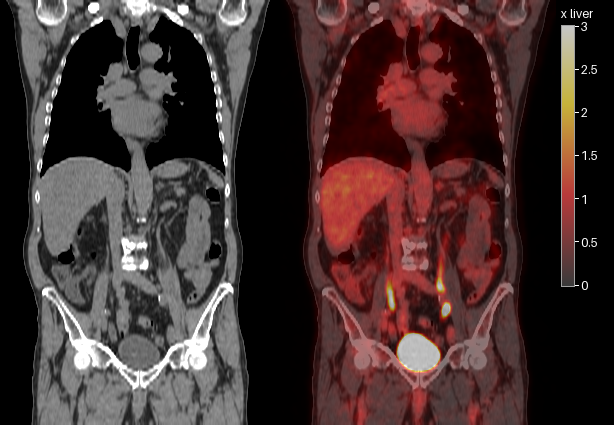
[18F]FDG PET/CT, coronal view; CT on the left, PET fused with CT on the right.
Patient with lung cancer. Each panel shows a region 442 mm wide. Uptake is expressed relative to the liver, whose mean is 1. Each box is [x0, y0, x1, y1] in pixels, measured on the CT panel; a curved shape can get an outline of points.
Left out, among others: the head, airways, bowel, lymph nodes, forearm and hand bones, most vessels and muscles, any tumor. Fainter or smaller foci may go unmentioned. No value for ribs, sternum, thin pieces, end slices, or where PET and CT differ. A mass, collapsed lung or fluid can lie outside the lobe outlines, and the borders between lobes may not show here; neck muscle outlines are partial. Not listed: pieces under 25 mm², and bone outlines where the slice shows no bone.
The plane lies in the middle of the trunk.
Outlined structures:
Left adrenal: [156, 181, 164, 193]
Bladder: [119, 337, 159, 368]; peak above the display maximum of 3 x liver
Liver: [40, 156, 114, 255]; mean uptake on this slice 1.1 times the whole liver's mean
Lower lobe of the left lung: [146, 119, 224, 171]; about 0.2 x liver
Lower lobe of the right lung: [40, 112, 130, 174]; about 0.4 x liver
Middle lobe of the right lung: [48, 94, 107, 143]; about 0.3 x liver
Upper lobe of the left lung: [150, 19, 217, 127]; about 0.3 x liver
Upper lobe of the right lung: [57, 22, 121, 96]; about 0.3 x liver
Pancreas: [173, 187, 184, 196]
Spleen: outline 200,162 202,162 203,166 207,166 211,172 214,172 218,178 220,178 222,181 222,186 219,186 218,183 214,183 213,180 210,180 208,177 207,169 203,168 203,166 200,165
Stomach with its contents: [156, 159, 187, 177]; about 0.5 x liver
Left atrium: [114, 97, 155, 133]; about 0.8 x liver
Aorta: [131, 147, 151, 215] and [142, 44, 161, 58]; about 0.8 x liver
Left iliac artery: [158, 294, 164, 305]
Left external iliac artery: [168, 325, 172, 330]
Right iliac artery: [116, 287, 124, 299] and [104, 309, 108, 315]
Left iliac vein: [126, 272, 155, 293]; about 0.8 x liver
Left external iliac vein: [167, 331, 174, 343]
Right common iliac vein: [113, 272, 125, 290]; about 0.9 x liver
Right iliac vein: [101, 319, 107, 330]
IVC: [106, 175, 124, 261]; about 0.8 x liver
Pulmonary artery: [106, 81, 134, 96] and [140, 72, 160, 83]; about 0.9 x liver
Left gluteus medius: [225, 300, 237, 352]; about 0.2 x liver
Right gluteus medius: [42, 312, 51, 346]; about 0.2 x liver
Left gluteus minimus: [213, 303, 227, 355]; about 0.2 x liver
Right gluteus minimus: [49, 300, 62, 349]; about 0.3 x liver
Left iliopsoas muscle: outline 166,266 172,269 176,275 180,299 186,312 189,309 198,309 211,297 190,336 185,336 184,340 178,340 178,337 175,336 173,319 161,286 161,272 164,271 and [197, 366, 215, 396]; about 0.2 x liver
Right iliopsoas muscle: outline 103,272 106,275 106,293 101,324 96,340 89,340 79,322 71,315 66,303 72,309 84,312 84,315 88,316 91,311 97,281 and [62, 372, 79, 396]; about 0.4 x liver
Left iliac bone, acetabulum and pubis: outline 220,284 230,284 231,290 221,297 213,309 207,346 191,347 186,368 183,365 180,368 164,365 149,383 141,386 140,372 147,372 153,366 158,366 159,362 167,355 168,350 174,347 175,344 183,344 184,341 192,340 203,312 206,311 214,299 214,294; about 0.4 x liver
Right iliac bone, acetabulum and pubis: outline 44,287 52,287 52,290 55,291 63,305 66,306 67,311 77,322 87,341 97,341 103,347 107,347 115,358 122,362 123,366 126,366 127,369 132,369 133,372 137,372 137,386 132,386 114,365 106,365 105,368 98,368 97,365 92,365 90,356 85,355 84,352 80,352 79,349 73,346 60,309 48,296 44,296; about 0.6 x liver
Left clavicle: [178, 6, 187, 15]
Right clavicle: [89, 3, 97, 11]
Left femur: [190, 350, 206, 371]
Right femur: [74, 350, 90, 368]
Left humerus: [220, 0, 245, 24]; about 0.3 x liver
Right humerus: [37, 0, 66, 24]; about 0.3 x liver
Vertebrae (parts of two levels): [122, 0, 148, 8] and [132, 6, 144, 15]
Right ribs: [91, 19, 102, 27] and [71, 34, 77, 43] and [62, 59, 65, 65] and [56, 75, 61, 83] and [52, 91, 56, 96] and [46, 103, 51, 111] and [45, 116, 49, 124] and [44, 134, 47, 146] and [38, 159, 41, 171] and [36, 191, 38, 202]
Left ribs: [148, 3, 155, 11] and [164, 9, 182, 24] and [194, 34, 202, 43] and [207, 56, 211, 65] and [211, 72, 215, 80] and [214, 87, 219, 93] and [215, 100, 220, 105] and [216, 112, 220, 121] and [219, 131, 223, 143] and [223, 153, 226, 165] and [226, 184, 229, 196] and [225, 219, 227, 227]
There is also increased uptake at [108, 287, 114, 308] (peak above the display maximum of 3 x liver), outside the named organs. Uptake is also increased at [161, 303, 169, 315] and [157, 278, 163, 290] (brightest of these: peak above the display maximum of 3 x liver).